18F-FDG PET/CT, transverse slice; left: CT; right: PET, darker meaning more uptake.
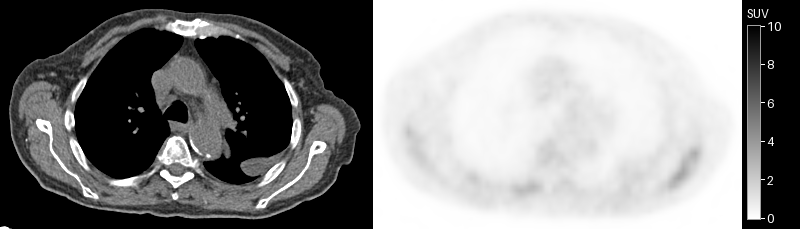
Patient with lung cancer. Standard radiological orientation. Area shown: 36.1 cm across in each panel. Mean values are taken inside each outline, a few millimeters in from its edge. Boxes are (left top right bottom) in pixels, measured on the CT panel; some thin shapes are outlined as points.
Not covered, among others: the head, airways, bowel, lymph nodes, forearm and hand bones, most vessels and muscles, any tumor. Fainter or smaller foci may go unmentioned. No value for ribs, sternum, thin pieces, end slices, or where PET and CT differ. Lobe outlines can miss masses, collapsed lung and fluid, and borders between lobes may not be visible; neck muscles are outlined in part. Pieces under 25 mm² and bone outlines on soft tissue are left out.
The slice passes through the chest.
Outlined structures:
- Left lower lobe: (204 156 262 183); SUVmean 0.7
- Left upper lobe: (197 37 291 161); SUVmean 0.3
- Right upper lobe: (75 30 182 176); SUVmean 0.3
- Aorta: (170 57 205 93) and (190 120 223 158); SUVmean 1.2
- Pulmonary artery: (207 100 228 124)
- Left deep back muscles: (180 181 214 201); SUVmean 1.4
- Right deep back muscles: (140 179 169 198)
- Left scapula: outline 315,141 323,142 325,148 311,157 307,168 296,181 272,196 263,207 259,207 261,200 292,181 303,170 310,148
- Right scapula: outline 38,119 48,121 51,126 51,146 55,154 96,197 85,195 77,179 60,165 50,150 49,135 37,126
- Sternum: (169 20 205 37)
- Vertebrae (parts of two levels): (161 136 191 166) and (160 171 193 186) and (172 193 177 198); SUVmean 1.7
- Right ribs: (72 79 85 101) and (65 111 74 130) and (70 140 88 169) and (113 177 136 185)
- Left ribs: (284 80 296 106) and (291 120 300 149) and (258 162 283 186) and (194 163 200 172)
There is a focus of increased uptake in the chest, left of the midline, next to the left scapula (peak SUV 3.5 in this picture), at (297 151 324 186). Focal uptake in the right deep back muscles, at (153 185 162 190): peak SUV 2.7 in this picture.